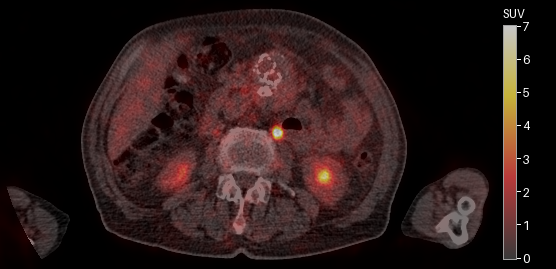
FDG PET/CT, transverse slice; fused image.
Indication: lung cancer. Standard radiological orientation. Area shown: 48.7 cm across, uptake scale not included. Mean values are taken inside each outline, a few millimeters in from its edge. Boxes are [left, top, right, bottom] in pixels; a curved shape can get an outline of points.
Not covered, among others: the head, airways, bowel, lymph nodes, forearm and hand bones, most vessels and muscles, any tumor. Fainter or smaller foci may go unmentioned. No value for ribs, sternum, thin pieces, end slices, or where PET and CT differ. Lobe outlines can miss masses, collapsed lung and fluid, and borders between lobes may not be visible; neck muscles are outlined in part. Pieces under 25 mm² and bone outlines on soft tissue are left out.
Abdomen.
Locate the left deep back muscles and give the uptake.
At [250, 197, 305, 239]; SUVmean about 0.4.
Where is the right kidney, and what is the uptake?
At [158, 149, 195, 187]; SUVmean about 1.8.
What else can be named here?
Left kidney: [303, 155, 345, 201]; SUVmean about 2.1
Vertebrae (parts of two levels): [218, 128, 274, 160] and [230, 165, 263, 173] and [216, 174, 234, 197] and [255, 177, 272, 202] and [226, 183, 245, 233] and [279, 183, 294, 194] and [247, 186, 260, 202]; SUVmean about 0.7
Left psoas: [279, 145, 291, 177]
Pancreas: [212, 94, 218, 102]
Right deep back muscles: [175, 192, 231, 236]; SUVmean about 0.4
Liver: [107, 40, 183, 159]; SUVmean about 0.9
Right psoas: [203, 143, 214, 171]
Inferior vena cava: [224, 98, 245, 117]; SUVmean about 0.9
On PET there is increased uptake at [319, 170, 328, 181], in or next to the left kidney (peak SUV 6.2 in this picture).
Further areas of uptake in the abdomen or pelvis: [273, 128, 282, 138]; peak over SUV 7, where the scale ends.